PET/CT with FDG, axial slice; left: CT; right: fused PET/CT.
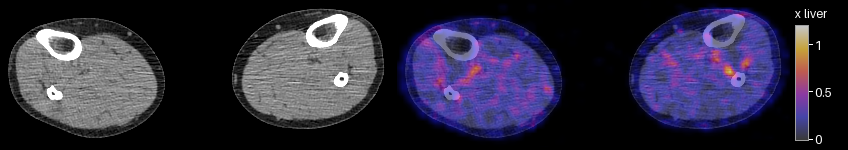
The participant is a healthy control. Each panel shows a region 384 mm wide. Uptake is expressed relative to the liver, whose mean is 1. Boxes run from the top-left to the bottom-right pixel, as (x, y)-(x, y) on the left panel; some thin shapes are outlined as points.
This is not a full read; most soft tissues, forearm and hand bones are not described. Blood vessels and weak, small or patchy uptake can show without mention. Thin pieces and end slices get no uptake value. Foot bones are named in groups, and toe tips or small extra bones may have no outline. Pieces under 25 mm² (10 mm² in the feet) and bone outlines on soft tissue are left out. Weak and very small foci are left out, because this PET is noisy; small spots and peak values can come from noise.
Lower legs.
[{"structure": "left fibula", "location": "(334, 72)-(347, 86)"}, {"structure": "right fibula", "location": "(47, 86)-(62, 99)"}, {"structure": "left tibia", "location": "(306, 14)-(347, 47)", "uptake": "mean uptake 0.1 times the liver's"}, {"structure": "right tibia", "location": "(36, 29)-(81, 60)", "uptake": "mean uptake 0.1 times the liver's"}]